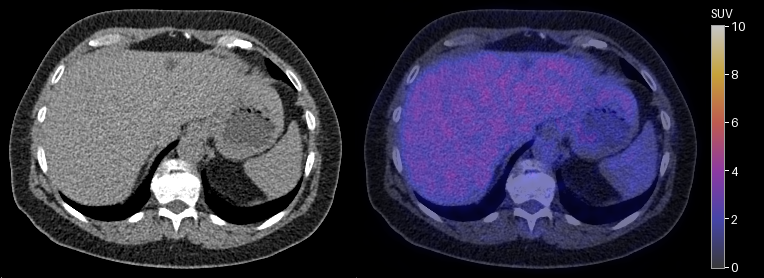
[18F]FDG PET/CT, axial view; CT on the left, PET fused with CT on the right.
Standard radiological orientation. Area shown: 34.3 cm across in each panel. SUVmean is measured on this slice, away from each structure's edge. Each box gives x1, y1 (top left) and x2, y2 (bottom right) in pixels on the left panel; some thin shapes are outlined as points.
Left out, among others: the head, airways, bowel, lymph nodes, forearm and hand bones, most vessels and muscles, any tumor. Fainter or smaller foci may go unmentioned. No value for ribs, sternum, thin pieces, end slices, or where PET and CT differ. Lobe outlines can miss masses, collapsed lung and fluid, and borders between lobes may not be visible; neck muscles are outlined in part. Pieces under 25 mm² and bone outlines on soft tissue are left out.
Lower chest and upper abdomen.
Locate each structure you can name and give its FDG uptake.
On this slice:
- Liver: x1=45 y1=50 x2=242 y2=204; SUVmean 2.6
- Left lower lobe: outline 203,178 209,195 243,210 278,201 299,186 287,206 278,212 250,223 234,223 220,217 206,203
- Right lower lobe: outline 169,147 151,173 147,200 133,214 116,220 101,220 83,214 65,200 88,208 116,208 127,204 145,184 158,156
- Left upper lobe: x1=266 y1=59 x2=284 y2=77
- Spleen: x1=243 y1=121 x2=302 y2=197; SUVmean 1.7
- Stomach: x1=200 y1=74 x2=282 y2=158; SUVmean 2.0
- Aorta: x1=177 y1=136 x2=204 y2=161; SUVmean 1.9
- Inferior vena cava: x1=151 y1=130 x2=165 y2=144
- Left deep back muscles: x1=182 y1=219 x2=242 y2=246; SUVmean 0.7
- Right deep back muscles: x1=111 y1=216 x2=171 y2=241; SUVmean 0.8
- Vertebrae (parts of two levels): x1=166 y1=161 x2=176 y2=167 and x1=151 y1=176 x2=199 y2=204 and x1=160 y1=208 x2=196 y2=230; SUVmean 1.4
- Right ribs: x1=52 y1=65 x2=64 y2=81 and x1=38 y1=107 x2=45 y2=120 and x1=38 y1=147 x2=45 y2=170 and x1=63 y1=202 x2=84 y2=220 and x1=128 y1=213 x2=142 y2=221
- Left ribs: x1=286 y1=70 x2=301 y2=89 and x1=306 y1=111 x2=314 y2=129 and x1=306 y1=151 x2=313 y2=173 and x1=258 y1=211 x2=285 y2=229 and x1=211 y1=215 x2=225 y2=224